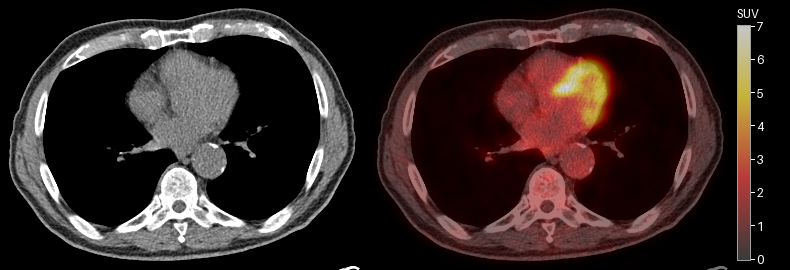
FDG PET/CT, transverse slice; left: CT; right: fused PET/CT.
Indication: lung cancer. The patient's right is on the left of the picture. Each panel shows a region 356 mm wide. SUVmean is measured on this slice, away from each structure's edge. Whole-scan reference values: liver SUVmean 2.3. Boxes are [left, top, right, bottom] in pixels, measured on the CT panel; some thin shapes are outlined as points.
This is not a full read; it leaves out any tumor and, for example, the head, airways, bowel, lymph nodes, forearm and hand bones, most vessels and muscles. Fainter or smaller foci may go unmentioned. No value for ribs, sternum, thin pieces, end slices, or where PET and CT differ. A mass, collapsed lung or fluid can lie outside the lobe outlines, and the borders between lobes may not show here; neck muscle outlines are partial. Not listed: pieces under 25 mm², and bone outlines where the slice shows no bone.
The slice passes through the chest.
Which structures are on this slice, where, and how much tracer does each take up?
Anatomy and uptake:
- Left lower lobe: [208, 84, 318, 218]; SUVmean 0.4, well below the liver
- Right lower lobe: [45, 125, 173, 226]; SUVmean 0.4, well below the liver
- Right middle lobe: [45, 48, 164, 133]; SUVmean 0.4, well below the liver
- Left upper lobe: [190, 36, 312, 124]; SUVmean 0.4, well below the liver
- Myocardium: [185, 67, 242, 121]; SUVmean 5.3, well above the liver
- Left atrium: [151, 107, 213, 149]; SUVmean 1.9, below the liver
- Right atrium: [125, 73, 165, 123]; SUVmean 1.5, below the liver
- Left ventricle: [182, 85, 225, 113]; SUVmean 2.8, above the liver
- Right ventricle: [159, 51, 213, 89]; SUVmean 2.0, similar to the liver
- Aorta: [193, 144, 227, 179]; SUVmean 1.8, below the liver
- Left deep back muscles: [186, 224, 235, 244]; SUVmean 0.8
- Right deep back muscles: [133, 225, 176, 246]; SUVmean 0.8
- Sternum: [161, 29, 196, 46]
- Vertebrae (parts of two levels): [148, 168, 210, 229] and [174, 222, 187, 233]; SUVmean 1.7
- Right ribs: [63, 48, 84, 67] and [36, 94, 45, 135] and [40, 165, 58, 203] and outline 155,197 159,200 159,207 144,225 138,229 123,232 119,230 120,225 141,213 and [71, 217, 101, 238]
- Left ribs: [270, 29, 287, 41] and [314, 74, 327, 116] and [307, 150, 321, 190] and outline 202,195 210,204 243,224 236,226 216,221 208,209 200,205 199,199 and [259, 210, 289, 232]